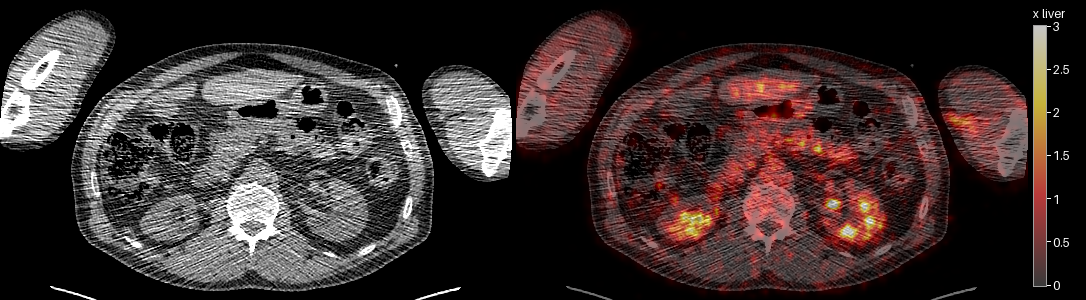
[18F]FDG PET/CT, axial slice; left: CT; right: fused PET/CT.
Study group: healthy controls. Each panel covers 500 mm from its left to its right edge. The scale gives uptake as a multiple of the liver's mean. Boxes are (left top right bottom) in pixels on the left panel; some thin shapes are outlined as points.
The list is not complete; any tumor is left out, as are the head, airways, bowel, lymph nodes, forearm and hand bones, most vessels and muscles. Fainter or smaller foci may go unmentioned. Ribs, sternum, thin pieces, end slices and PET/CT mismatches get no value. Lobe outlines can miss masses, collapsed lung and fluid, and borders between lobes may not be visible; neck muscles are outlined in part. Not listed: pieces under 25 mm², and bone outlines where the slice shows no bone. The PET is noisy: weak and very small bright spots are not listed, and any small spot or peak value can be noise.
Abdominal level.
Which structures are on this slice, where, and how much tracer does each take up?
Structures:
Left kidney: (304 180 367 240); about 1.4 x liver
Right kidney: (140 194 197 240); about 1.1 x liver
Liver: (202 68 303 107) and (138 82 197 117); here 0.7 times the whole liver's mean
Pancreas: (209 126 263 165); about 0.6 x liver
Stomach with its contents: (226 82 329 127); about 0.5 x liver
Aorta: (245 160 271 182); about 0.9 x liver
IVC: (219 163 234 176)
Left paraspinal muscles: (257 239 330 278); about 0.2 x liver
Right paraspinal muscles: (169 243 247 277); about 0.2 x liver
Left psoas muscle: (280 206 288 225)
Right psoas muscle: (212 202 223 226)
Left humerus: (478 108 511 175); about 0.1 x liver
Vertebra: (226 184 279 254); about 0.7 x liver
Right ribs: (91 172 99 194) and (124 236 140 246)
Left ribs: (401 142 411 152) and (405 196 411 217) and (360 244 374 254)
Increased uptake in or close to the left kidney lies at (310 199 322 208), (325 225 340 237) and (349 216 358 227); brightest of these: peak above the display maximum of 3 x liver. Increased uptake in or close to the right kidney lies at (165 213 187 234); up to 2.8 x liver.